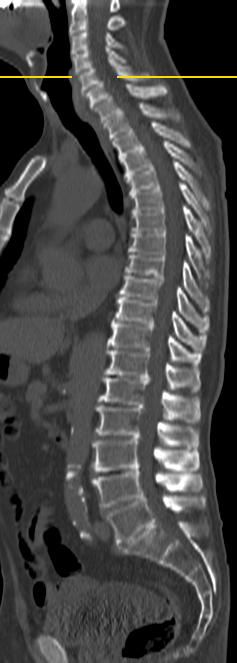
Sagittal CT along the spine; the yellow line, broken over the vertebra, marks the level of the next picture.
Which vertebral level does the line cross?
The slice is at C5.
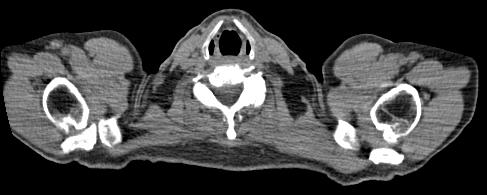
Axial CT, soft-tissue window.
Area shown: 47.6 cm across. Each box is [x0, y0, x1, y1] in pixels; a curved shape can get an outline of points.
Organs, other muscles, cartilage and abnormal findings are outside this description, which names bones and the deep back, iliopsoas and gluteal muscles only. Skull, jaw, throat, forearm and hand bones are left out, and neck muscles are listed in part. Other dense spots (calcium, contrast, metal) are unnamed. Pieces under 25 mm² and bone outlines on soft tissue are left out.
C5 vertebra: [193, 65, 263, 84]. Part of C6 at outline 198,82 228,109 237,103 246,85 260,84 265,91 259,104 251,101 233,113 234,137 231,138 228,137 228,116 195,94 194,87. The left clavicle is at [333, 120, 355, 147]. Right clavicle at [98, 118, 121, 144]. Left humerus at [370, 84, 420, 144]. The right humerus is at [43, 78, 90, 133]. The left scapula is at [370, 147, 402, 164]. Right scapula at [61, 123, 97, 152]. The left deep back muscles (part) are at [240, 116, 265, 138]. The right deep back muscles (part) are at [189, 115, 219, 135].